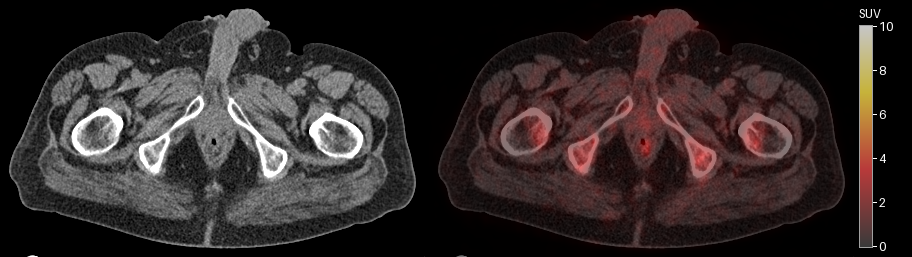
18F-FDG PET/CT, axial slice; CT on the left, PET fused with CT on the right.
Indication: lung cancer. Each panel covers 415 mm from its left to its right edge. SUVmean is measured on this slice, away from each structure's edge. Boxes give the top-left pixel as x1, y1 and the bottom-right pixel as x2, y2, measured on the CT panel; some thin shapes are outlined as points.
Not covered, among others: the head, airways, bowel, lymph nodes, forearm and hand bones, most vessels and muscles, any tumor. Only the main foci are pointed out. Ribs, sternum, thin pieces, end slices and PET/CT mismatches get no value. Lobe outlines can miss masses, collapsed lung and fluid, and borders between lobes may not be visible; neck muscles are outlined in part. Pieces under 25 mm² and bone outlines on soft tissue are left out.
Pelvic level.
The left gluteus maximus is at x1=230 y1=164 x2=380 y2=224, SUVmean 0.6. Right gluteus maximus, x1=46 y1=159 x2=189 y2=218, SUVmean 0.6. Left iliopsoas: x1=310 y1=104 x2=325 y2=117. The right iliopsoas is at x1=106 y1=99 x2=120 y2=109. Left inferior pubic (ischiopubic) ramus and ischium outline 228,97 236,101 250,125 268,143 286,152 286,165 275,177 263,174 259,150 230,116: SUVmean 2.3. Right inferior pubic (ischiopubic) ramus and ischium, outline 197,95 203,100 203,106 195,116 169,133 160,171 151,172 139,157 139,147 166,133 184,116 188,104, SUVmean 2.2. The left femur is at x1=309 y1=112 x2=362 y2=158, SUVmean 1.3. Right femur, x1=72 y1=107 x2=123 y2=155, SUVmean 1.2.